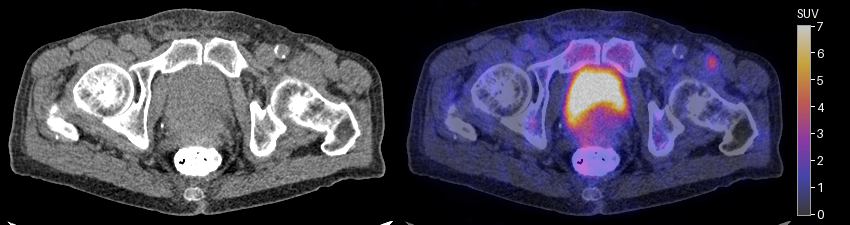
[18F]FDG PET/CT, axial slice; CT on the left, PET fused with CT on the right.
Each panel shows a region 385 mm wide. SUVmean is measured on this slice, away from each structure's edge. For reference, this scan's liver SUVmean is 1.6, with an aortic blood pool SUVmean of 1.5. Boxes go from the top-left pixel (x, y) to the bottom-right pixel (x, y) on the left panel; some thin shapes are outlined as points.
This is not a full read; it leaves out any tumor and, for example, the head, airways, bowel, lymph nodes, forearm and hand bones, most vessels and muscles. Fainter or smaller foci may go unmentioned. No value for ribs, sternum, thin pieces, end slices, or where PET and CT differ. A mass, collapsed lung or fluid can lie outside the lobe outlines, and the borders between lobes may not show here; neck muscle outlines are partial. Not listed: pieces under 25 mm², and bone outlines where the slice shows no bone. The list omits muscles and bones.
The slice passes through the pelvis.
Left iliac or femoral artery at (275, 44) to (289, 58). Right iliac or femoral artery: (119, 35) to (134, 48). Left iliac or femoral vein, (256, 44) to (274, 65), mean SUV 1.2, below the liver. Right iliac or femoral vein (133, 38) to (149, 54): mean SUV 1.2, below the liver.
There is also increased uptake at (167, 66) to (228, 126) (peak above the display maximum of SUV 7).